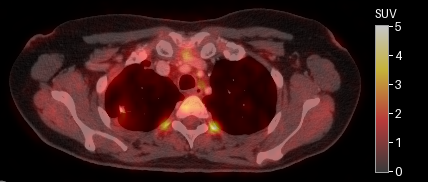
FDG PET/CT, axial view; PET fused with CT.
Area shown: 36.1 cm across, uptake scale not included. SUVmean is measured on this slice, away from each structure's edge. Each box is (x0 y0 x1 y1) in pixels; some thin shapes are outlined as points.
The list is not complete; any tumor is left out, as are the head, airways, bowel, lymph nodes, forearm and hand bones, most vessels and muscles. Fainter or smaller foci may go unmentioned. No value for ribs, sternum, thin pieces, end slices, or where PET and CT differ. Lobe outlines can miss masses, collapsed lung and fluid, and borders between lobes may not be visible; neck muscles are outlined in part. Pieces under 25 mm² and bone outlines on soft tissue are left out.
Thoracic level.
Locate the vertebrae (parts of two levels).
At (177 96 206 117) and (174 121 183 126) and (172 124 206 147).
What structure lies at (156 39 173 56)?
Right clavicle.
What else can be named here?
Left upper lobe: (203 58 276 134); SUVmean about 0.6
Left deep back muscles: (195 135 222 154); SUVmean about 0.9
Right deep back muscles: (157 133 186 152); SUVmean about 0.9
Sternum: (168 32 209 46)
Right upper lobe: (125 66 182 130); SUVmean about 0.7
Left clavicle: (200 42 216 57)
Right scapula: outline 55,90 69,94 77,116 88,127 115,137 125,148 99,134 93,138 94,148 87,148 85,137 69,109 52,96
Left scapula: outline 312,98 318,98 317,104 307,111 300,127 283,145 280,157 259,162 257,156 260,152 280,144 298,126 303,104
Right ribs: (126 48 146 63) and (97 76 106 90) and (98 107 108 126)
Left ribs: (223 42 243 60) and (271 68 282 86) and (269 113 280 132)